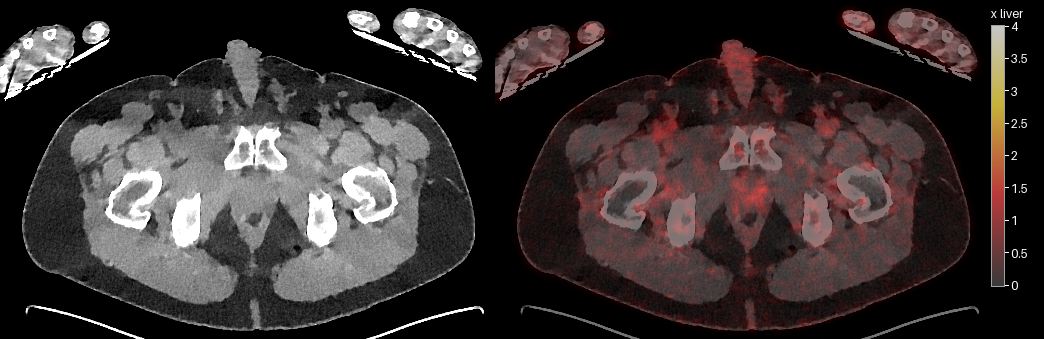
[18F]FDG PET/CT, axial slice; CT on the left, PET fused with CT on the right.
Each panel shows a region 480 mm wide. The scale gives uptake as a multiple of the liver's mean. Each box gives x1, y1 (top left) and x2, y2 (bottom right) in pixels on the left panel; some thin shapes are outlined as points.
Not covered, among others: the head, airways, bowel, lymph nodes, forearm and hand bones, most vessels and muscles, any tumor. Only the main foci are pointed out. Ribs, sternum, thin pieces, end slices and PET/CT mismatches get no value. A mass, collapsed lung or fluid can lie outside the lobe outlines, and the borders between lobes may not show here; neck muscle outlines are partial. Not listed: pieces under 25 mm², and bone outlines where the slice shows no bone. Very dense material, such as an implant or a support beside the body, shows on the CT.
Pelvic level.
Outlined structures:
- Left gluteus maximus: x1=274 y1=213 x2=413 y2=298; mean uptake 0.2 times the liver's
- Right gluteus maximus: x1=91 y1=225 x2=231 y2=301; mean uptake 0.2 times the liver's
- Left iliopsoas: x1=340 y1=131 x2=371 y2=160; mean uptake 0.3 times the liver's
- Right iliopsoas: x1=127 y1=135 x2=163 y2=163; mean uptake 0.2 times the liver's
- Left ischium: x1=307 y1=193 x2=337 y2=245; mean uptake 0.4 times the liver's
- Left pubic bone: x1=255 y1=127 x2=286 y2=171; mean uptake 0.5 times the liver's
- Right ischium: x1=172 y1=195 x2=200 y2=248; mean uptake 0.3 times the liver's
- Right pubic bone: x1=224 y1=127 x2=252 y2=169; mean uptake 0.5 times the liver's
- Left femur: x1=342 y1=166 x2=398 y2=223; mean uptake 0.2 times the liver's
- Right femur: x1=106 y1=169 x2=162 y2=228; mean uptake 0.2 times the liver's